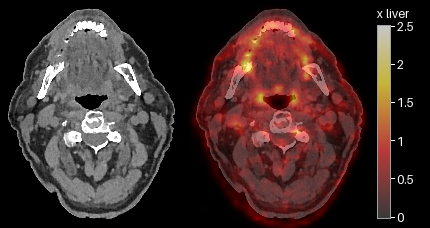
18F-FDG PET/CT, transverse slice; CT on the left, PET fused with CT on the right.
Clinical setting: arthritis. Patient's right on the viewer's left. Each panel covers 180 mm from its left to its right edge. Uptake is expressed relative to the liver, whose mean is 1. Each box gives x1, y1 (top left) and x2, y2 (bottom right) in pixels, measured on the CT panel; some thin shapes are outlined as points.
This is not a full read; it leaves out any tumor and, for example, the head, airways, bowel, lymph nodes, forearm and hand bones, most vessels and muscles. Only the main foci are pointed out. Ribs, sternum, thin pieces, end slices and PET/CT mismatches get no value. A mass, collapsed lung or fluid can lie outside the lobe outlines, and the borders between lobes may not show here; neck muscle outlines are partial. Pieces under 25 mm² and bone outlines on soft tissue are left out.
Level of the upper cervical spine.
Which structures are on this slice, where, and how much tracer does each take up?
Cervical vertebrae (parts of two levels): x1=85 y1=111 x2=102 y2=124 and x1=82 y1=120 x2=91 y2=132 and x1=94 y1=120 x2=121 y2=142 and x1=63 y1=131 x2=81 y2=145 and x1=94 y1=142 x2=107 y2=152
Focal uptake at the level of the upper neck, over 4 cm in front of the spine, right of the midline, at x1=53 y1=52 x2=63 y2=72: peak uptake 2.1 times the liver's mean. There is a focus of increased uptake at the level of the upper neck, over 4 cm in front of the spine (peak uptake 1.8 times the liver's mean), at x1=114 y1=56 x2=119 y2=65. Focal uptake at the level of the upper neck, over 4 cm in front of the spine, at x1=64 y1=38 x2=69 y2=45: peak uptake 1.6 times the liver's mean.